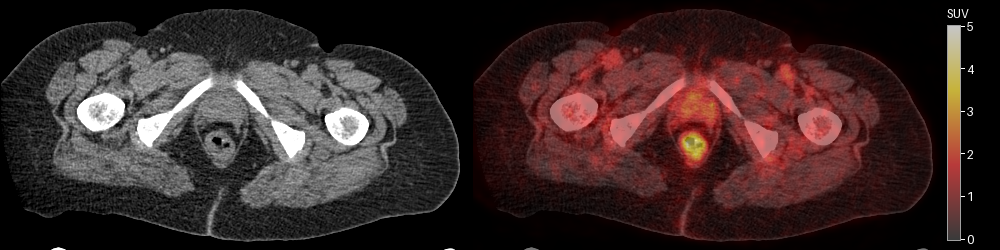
FDG PET/CT, axial view; CT on the left, PET fused with CT on the right.
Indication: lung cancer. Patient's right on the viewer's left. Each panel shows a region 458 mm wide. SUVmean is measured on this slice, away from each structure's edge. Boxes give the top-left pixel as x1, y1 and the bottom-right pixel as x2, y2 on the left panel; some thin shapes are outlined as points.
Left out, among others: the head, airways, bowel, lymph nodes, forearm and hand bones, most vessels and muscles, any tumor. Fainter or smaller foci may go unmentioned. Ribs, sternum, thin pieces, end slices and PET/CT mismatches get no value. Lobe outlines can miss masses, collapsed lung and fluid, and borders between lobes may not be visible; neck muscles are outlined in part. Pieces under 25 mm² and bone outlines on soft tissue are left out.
Pelvic level.
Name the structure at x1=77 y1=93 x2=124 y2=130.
Right femur, mean SUV 1.3.
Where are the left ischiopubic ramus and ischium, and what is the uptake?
Outline 234,78 239,78 259,98 272,120 303,132 302,146 293,157 288,156 268,120 255,111 235,88; mean SUV 1.3.
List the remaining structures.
Left gluteus maximus: x1=244 y1=150 x2=380 y2=206; mean SUV 0.8
Right gluteus maximus: x1=60 y1=138 x2=190 y2=194; mean SUV 0.6
Right iliopsoas muscle: x1=111 y1=83 x2=119 y2=91
Left iliopsoas muscle: x1=329 y1=97 x2=340 y2=106
Left femur: x1=325 y1=107 x2=368 y2=145; mean SUV 1.3
Right ischiopubic ramus and ischium: outline 208,78 213,83 168,120 151,146 141,142 138,121 165,114 189,90; mean SUV 1.2
Further areas of uptake in the abdomen or pelvis: x1=213 y1=139 x2=224 y2=147; SUV up to 4.7 here.